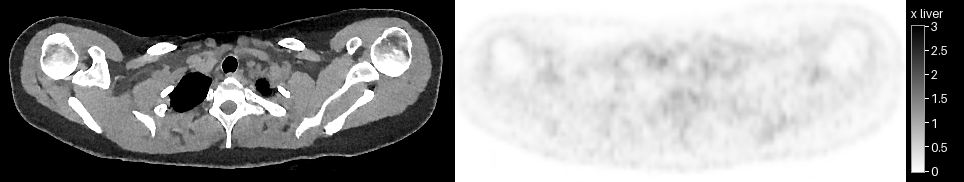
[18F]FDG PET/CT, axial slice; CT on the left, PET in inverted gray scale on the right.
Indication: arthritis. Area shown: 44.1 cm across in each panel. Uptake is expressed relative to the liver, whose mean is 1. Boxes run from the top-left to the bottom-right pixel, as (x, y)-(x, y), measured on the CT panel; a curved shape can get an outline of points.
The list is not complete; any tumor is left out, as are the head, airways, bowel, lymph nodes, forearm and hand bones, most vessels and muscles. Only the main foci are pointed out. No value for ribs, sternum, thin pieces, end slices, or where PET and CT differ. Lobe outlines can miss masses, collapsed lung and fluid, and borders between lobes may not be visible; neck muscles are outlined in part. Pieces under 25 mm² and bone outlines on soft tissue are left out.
Lower neck and top of the chest.
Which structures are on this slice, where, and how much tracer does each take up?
Left upper lobe: (253, 74)-(278, 103). Right upper lobe, (167, 72)-(212, 113), mean uptake 0.2 times the liver's. The left deep back muscles are at (234, 116)-(262, 142), mean uptake 0.3 times the liver's. Right deep back muscles (191, 116)-(224, 142): mean uptake 0.3 times the liver's. The left clavicle is at (273, 37)-(301, 48). The right clavicle is at (152, 41)-(183, 53). Left humerus, (370, 28)-(412, 77), mean uptake 0.1 times the liver's. Right humerus (40, 32)-(79, 80): mean uptake 0.1 times the liver's. The left scapula is at outline (365, 61) (369, 61) (381, 77) (367, 84) (374, 94) (372, 97) (347, 114) (334, 133) (299, 136) (304, 124) (320, 117) (328, 104) (344, 90) (352, 69) and (350, 38)-(360, 47), mean uptake 0.5 times the liver's. Right scapula (69, 45)-(108, 91) and outline (73, 97) (82, 100) (89, 113) (105, 131) (105, 137) (95, 133) (81, 114) (70, 105) (69, 100) and (126, 111)-(152, 136): mean uptake 0.5 times the liver's. The vertebra is at outline (226, 81) (237, 84) (245, 105) (258, 111) (250, 111) (234, 124) (229, 148) (226, 148) (226, 132) (210, 114) (210, 111) (215, 111) (231, 117) (239, 110) (231, 100) (220, 105) (213, 102) (216, 88), mean uptake 0.7 times the liver's. Right ribs at (161, 86)-(173, 97) and (205, 91)-(211, 99) and (155, 104)-(167, 115). Left ribs: (278, 87)-(290, 97) and outline (246, 89) (282, 107) (284, 114) (271, 114) (258, 103) (248, 99) (245, 94).